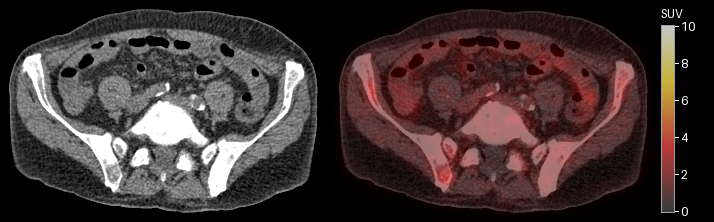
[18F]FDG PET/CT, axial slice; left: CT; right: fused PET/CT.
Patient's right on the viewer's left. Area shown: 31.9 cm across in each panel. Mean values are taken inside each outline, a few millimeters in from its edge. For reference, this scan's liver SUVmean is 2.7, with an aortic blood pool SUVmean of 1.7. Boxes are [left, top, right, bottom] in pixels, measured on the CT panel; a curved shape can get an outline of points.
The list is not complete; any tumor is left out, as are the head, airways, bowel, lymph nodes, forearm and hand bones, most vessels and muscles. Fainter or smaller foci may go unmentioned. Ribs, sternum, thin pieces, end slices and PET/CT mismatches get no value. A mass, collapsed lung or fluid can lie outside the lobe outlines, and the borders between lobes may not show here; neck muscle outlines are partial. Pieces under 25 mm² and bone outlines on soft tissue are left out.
Pelvic level.
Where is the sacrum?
At [113, 138, 127, 156] and [202, 143, 216, 163].
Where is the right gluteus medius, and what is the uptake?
Outline 19,94 27,95 48,120 90,149 98,160 99,170 96,173 34,136 20,116; SUVmean 1.1.
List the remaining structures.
Right ilium: outline 34,54 39,54 44,90 53,110 83,134 109,135 109,145 121,172 115,191 106,185 105,174 93,149 40,102 33,80 23,65 25,58; SUVmean 1.9
Left psoas: [205, 81, 232, 117]; SUVmean 1.0
Vertebra: [133, 101, 205, 143] and [139, 154, 147, 163] and [177, 160, 187, 168]; SUVmean 1.6
Right iliac vein: [126, 95, 145, 113]
Left iliac vein: [166, 95, 193, 114]
Right gluteus minimus: [28, 81, 35, 99]
Right deep back muscles: [123, 168, 158, 194]; SUVmean 0.9
Right iliac artery: [143, 83, 169, 97]
Right iliacus: [69, 120, 99, 131] and [49, 95, 56, 106]
Left iliac artery: [190, 95, 205, 110]
Left deep back muscles: [170, 172, 204, 199]; SUVmean 0.9
Right psoas: [100, 77, 132, 113]; SUVmean 1.1
Left iliacus: [260, 86, 282, 126] and [226, 132, 253, 139]
Left gluteus medius: outline 300,92 307,98 307,117 298,136 278,153 263,159 241,176 233,177 237,161 290,114; SUVmean 1.0
Left ilium: outline 287,61 301,64 302,69 302,77 293,87 289,108 278,122 238,155 227,174 224,190 211,196 208,177 219,154 220,141 252,140 279,114; SUVmean 1.9